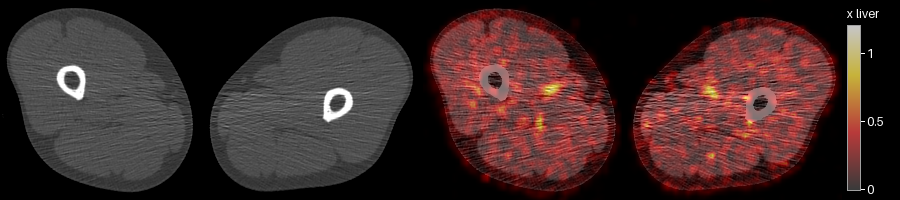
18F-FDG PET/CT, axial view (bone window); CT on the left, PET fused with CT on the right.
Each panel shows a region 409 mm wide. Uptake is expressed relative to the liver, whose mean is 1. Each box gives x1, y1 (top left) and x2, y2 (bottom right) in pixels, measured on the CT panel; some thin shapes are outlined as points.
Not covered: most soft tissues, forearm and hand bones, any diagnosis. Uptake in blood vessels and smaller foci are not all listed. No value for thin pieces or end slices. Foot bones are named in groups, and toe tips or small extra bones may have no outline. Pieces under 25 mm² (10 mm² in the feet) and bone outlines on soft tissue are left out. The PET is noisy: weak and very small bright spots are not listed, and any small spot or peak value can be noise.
Thighs.
Structures:
- Left femur: x1=322 y1=87 x2=353 y2=122; about 0.1 x liver
- Right femur: x1=56 y1=64 x2=86 y2=100; about 0.1 x liver